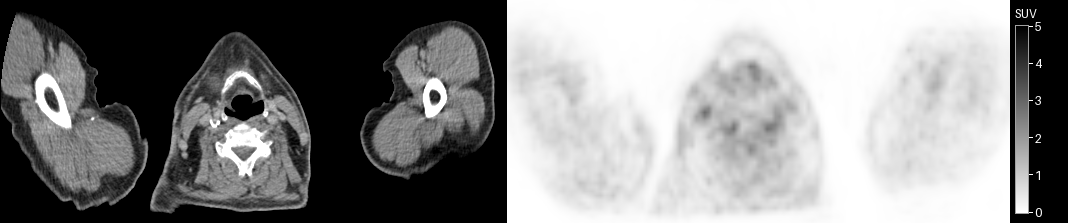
18F-FDG PET/CT, axial slice; left: CT; right: PET, darker meaning more uptake.
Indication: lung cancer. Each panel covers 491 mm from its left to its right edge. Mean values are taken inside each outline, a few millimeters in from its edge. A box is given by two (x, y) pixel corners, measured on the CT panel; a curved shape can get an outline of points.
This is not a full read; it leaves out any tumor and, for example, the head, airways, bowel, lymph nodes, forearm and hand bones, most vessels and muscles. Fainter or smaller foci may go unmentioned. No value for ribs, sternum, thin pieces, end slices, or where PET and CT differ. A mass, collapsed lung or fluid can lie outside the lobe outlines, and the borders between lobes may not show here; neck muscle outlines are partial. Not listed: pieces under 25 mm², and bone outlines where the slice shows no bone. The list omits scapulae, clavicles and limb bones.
Level of the middle cervical spine.
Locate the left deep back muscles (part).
At (257, 166)-(265, 178).
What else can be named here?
Cervical vertebrae (parts of two levels): (235, 125)-(247, 128) and (215, 129)-(271, 175); SUVmean 1.6